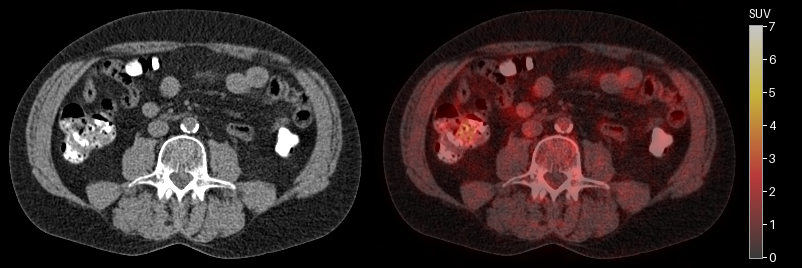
18F-FDG PET/CT, axial view; left: CT; right: fused PET/CT.
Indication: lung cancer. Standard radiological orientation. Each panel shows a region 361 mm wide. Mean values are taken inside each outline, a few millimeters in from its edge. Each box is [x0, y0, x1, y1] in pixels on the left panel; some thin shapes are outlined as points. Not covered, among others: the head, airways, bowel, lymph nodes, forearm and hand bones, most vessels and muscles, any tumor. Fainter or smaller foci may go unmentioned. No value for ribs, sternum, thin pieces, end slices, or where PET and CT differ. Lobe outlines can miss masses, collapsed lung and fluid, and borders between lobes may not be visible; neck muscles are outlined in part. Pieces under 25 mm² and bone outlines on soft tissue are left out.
Abdomen.
Anatomy and uptake:
Aorta: [180, 116, 198, 131]
IVC: [148, 119, 169, 135]; mean SUV 1.7
Left paraspinal muscles: [187, 192, 243, 238]; mean SUV 0.8
Right paraspinal muscles: [114, 190, 175, 237]; mean SUV 0.7
Left psoas muscle: [210, 142, 238, 178]; mean SUV 1.1
Right psoas muscle: [122, 138, 153, 177]; mean SUV 1.1
Vertebrae (parts of two levels): [130, 136, 233, 200] and [167, 190, 170, 197]; mean SUV 1.6